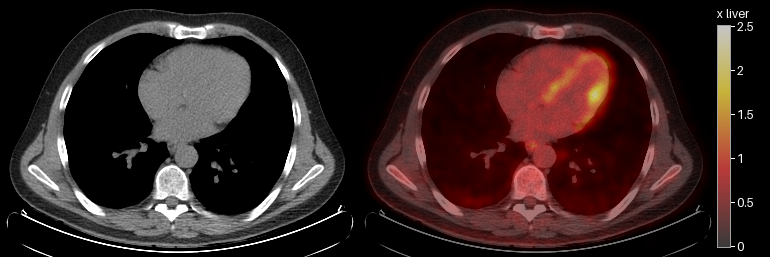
FDG PET/CT, axial view; left: CT; right: fused PET/CT.
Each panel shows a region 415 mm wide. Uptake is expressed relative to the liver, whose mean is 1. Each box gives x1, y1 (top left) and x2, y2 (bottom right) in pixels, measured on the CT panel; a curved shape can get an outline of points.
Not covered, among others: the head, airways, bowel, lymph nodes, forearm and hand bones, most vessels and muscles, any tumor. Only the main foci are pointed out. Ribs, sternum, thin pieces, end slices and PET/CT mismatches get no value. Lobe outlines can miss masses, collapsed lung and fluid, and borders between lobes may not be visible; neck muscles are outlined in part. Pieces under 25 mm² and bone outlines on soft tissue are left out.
Chest.
Left lower lobe, x1=191 y1=131 x2=290 y2=214, mean uptake 0.4 times the liver's. The right lower lobe is at x1=64 y1=123 x2=168 y2=208, mean uptake 0.3 times the liver's. Right middle lobe x1=64 y1=35 x2=178 y2=130: mean uptake 0.2 times the liver's. The left upper lobe is at x1=220 y1=37 x2=292 y2=137, mean uptake 0.2 times the liver's. Myocardium outline 227,54 240,56 247,61 252,74 252,86 237,117 222,129 214,130 212,127 234,109 243,94 246,79 242,67 236,62 228,62 219,69 208,86 186,104 184,97 210,66: mean uptake 1.3 times the liver's. Left atrium, x1=156 y1=109 x2=211 y2=140, mean uptake 0.7 times the liver's. Right atrium x1=137 y1=73 x2=182 y2=121: mean uptake 0.6 times the liver's. The left ventricle is at x1=187 y1=62 x2=245 y2=126, mean uptake 0.8 times the liver's. Right ventricle x1=159 y1=46 x2=227 y2=98: mean uptake 0.7 times the liver's. The aorta is at x1=175 y1=146 x2=197 y2=167, mean uptake 0.7 times the liver's. The left deep back muscles are at x1=176 y1=214 x2=216 y2=233, mean uptake 0.3 times the liver's. Right deep back muscles x1=127 y1=213 x2=167 y2=231: mean uptake 0.4 times the liver's. Left scapula at outline 315,165 321,165 321,171 301,186 294,188 294,186. The right scapula is at outline 31,165 36,166 44,173 57,188 50,186 34,175 29,170. Sternum: x1=175 y1=26 x2=205 y2=38. Vertebrae (parts of two levels) x1=156 y1=166 x2=187 y2=200 and x1=178 y1=205 x2=185 y2=208 and x1=155 y1=206 x2=186 y2=220: mean uptake 0.8 times the liver's. Right ribs at x1=84 y1=45 x2=102 y2=63 and x1=60 y1=86 x2=71 y2=109 and x1=58 y1=138 x2=67 y2=167 and outline 75,192 79,192 92,204 102,209 105,214 96,214 88,210. Left ribs at x1=276 y1=59 x2=288 y2=80 and x1=293 y1=102 x2=300 y2=124 and x1=283 y1=147 x2=295 y2=177 and outline 277,189 276,196 263,211 252,219 245,220 254,209.